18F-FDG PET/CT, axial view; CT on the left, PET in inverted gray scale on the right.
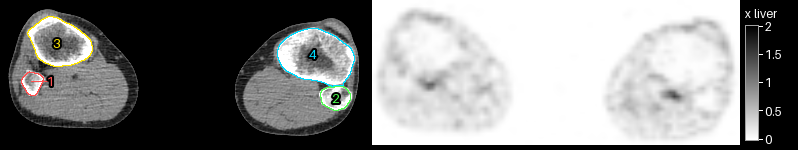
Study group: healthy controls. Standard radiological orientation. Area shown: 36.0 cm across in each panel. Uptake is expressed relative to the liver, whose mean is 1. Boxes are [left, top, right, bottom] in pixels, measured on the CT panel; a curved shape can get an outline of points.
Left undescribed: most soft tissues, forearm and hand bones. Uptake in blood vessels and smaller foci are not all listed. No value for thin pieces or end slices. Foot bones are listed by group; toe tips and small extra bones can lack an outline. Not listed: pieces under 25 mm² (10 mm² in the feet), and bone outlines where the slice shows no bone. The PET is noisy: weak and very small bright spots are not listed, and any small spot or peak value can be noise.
Level of the knees.
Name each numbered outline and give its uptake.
1: right fibula, about 0.1 x liver
2: left fibula, about 0.1 x liver
3: right tibia, about 0.1 x liver
4: left tibia, about 0.1 x liver
A focus of increased uptake lies in the left knee region, at [293, 90, 309, 100]; up to 1.5 x liver. Blood vessels and other physiologic uptake can look like this, as can disease.